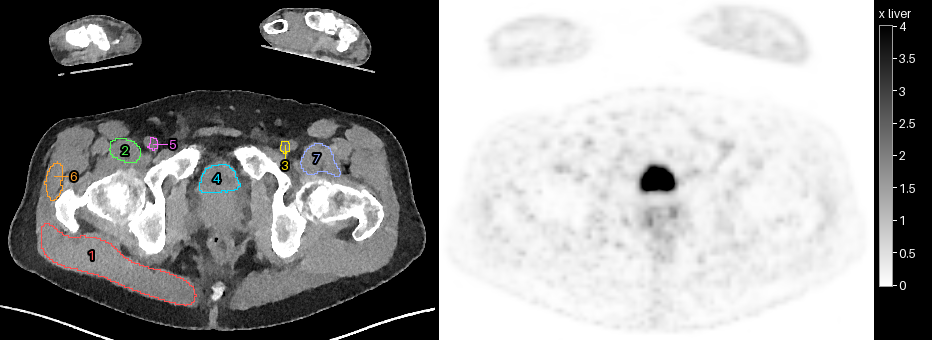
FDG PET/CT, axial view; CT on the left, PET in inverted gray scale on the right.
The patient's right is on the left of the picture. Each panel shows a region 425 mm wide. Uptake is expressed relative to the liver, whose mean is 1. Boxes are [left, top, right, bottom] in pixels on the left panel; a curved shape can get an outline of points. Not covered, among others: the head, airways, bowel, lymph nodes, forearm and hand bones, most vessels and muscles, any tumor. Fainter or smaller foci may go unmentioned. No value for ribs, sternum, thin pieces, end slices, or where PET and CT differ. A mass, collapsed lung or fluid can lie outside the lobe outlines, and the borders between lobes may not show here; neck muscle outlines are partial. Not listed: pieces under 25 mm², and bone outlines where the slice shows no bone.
Pelvic level.
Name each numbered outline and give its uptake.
1: right gluteus maximus, mean uptake 0.2 times the liver's
2: right iliopsoas, mean uptake 0.2 times the liver's
3: left femoral vein
4: urinary bladder, peak over 4 x liver, where the scale ends
5: right femoral vein
6: right gluteus medius, mean uptake 0.3 times the liver's
7: left iliopsoas, mean uptake 0.4 times the liver's
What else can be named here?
Left femoral artery: [289, 140, 297, 148]
Right femoral artery: [144, 137, 149, 145]
Left gluteus maximus: outline 384,232 393,235 393,245 388,256 374,267 338,274 262,304 245,308 235,305 238,286 252,275 293,265 307,255 341,243 370,242; mean uptake 0.2 times the liver's
Left acetabulum, superior pubic ramus and ischium: outline 235,144 253,145 289,179 281,196 283,204 297,207 306,219 300,247 289,258 279,256 271,245 273,202 281,189 281,182 269,170 260,178 250,178 235,161 224,155 225,148; mean uptake 0.4 times the liver's
Right acetabulum, superior pubic ramus and ischium: outline 196,144 209,144 215,148 215,155 205,159 187,178 175,179 168,175 161,180 163,247 158,253 142,252 129,222 147,203 155,204 155,194 145,181 147,174 182,148; mean uptake 0.4 times the liver's
Coccyx or lowest sacrum: [215, 280, 223, 295]
Left femur: [298, 180, 384, 239]; mean uptake 0.1 times the liver's
Right femur: [53, 171, 144, 233]; mean uptake 0.1 times the liver's